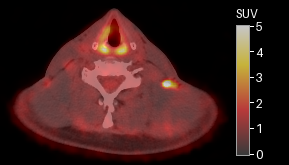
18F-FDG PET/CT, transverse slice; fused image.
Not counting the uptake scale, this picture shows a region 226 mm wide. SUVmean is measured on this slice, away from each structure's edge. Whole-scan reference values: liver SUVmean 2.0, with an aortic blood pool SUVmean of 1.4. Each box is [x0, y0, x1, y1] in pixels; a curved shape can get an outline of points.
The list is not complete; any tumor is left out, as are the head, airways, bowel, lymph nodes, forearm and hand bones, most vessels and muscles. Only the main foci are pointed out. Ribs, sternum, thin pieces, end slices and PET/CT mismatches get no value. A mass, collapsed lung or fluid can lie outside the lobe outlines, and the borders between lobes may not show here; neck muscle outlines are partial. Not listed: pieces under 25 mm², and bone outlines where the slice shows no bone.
Level of the middle cervical spine.
Structures:
- Left paraspinal muscles (part): [117, 106, 141, 128]; mean SUV 0.9
- Right paraspinal muscles (part): [80, 105, 96, 121]
- Cervical vertebrae (parts of two levels): outline 97,61 129,63 125,68 129,72 140,69 133,75 139,83 121,89 111,102 112,110 101,92 81,74 84,68 94,70 and [103, 114, 111, 127]; mean SUV 1.2
Focal uptake in the middle of the neck, far left of the midline, at [162, 80, 176, 87]: peak above the display maximum of SUV 5. There is a focus of increased uptake in the middle of the neck, near the midline, in front of the spine (SUV up to 4.9 here), at [98, 44, 109, 53]. There is a focus of increased uptake in the middle of the neck, left of the midline, in front of the spine (SUV up to 4.5 here), at [116, 46, 127, 54]. There is a focus of increased uptake in the middle of the neck, near the midline, in front of the spine (SUV up to 3.1 here), at [101, 27, 110, 39].